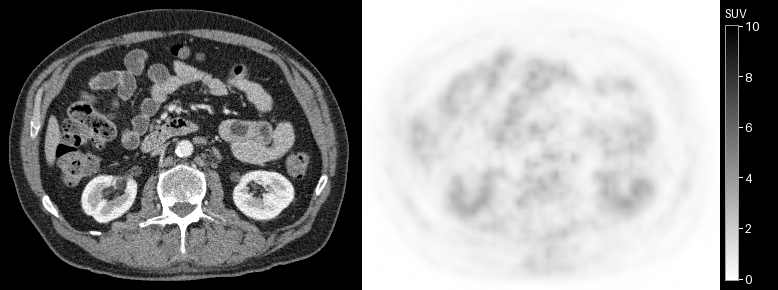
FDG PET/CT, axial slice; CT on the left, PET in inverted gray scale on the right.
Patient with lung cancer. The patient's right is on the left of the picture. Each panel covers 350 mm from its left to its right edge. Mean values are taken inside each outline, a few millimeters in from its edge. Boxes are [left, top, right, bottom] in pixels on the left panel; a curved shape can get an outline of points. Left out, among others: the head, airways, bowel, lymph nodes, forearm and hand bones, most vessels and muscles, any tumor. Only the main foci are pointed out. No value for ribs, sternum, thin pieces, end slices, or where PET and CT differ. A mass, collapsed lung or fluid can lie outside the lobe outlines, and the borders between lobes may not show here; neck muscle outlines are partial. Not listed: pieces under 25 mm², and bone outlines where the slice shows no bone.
Abdomen.
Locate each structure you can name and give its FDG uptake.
Left kidney [233, 171, 293, 219]: SUVmean 2.3. Right kidney, [82, 174, 136, 222], SUVmean 2.5. Liver [45, 116, 61, 167]: SUVmean 2.0. Aorta, [176, 140, 193, 156], SUVmean 1.5. Inferior vena cava: [153, 145, 165, 153]. Left deep back muscles [188, 223, 262, 264]: SUVmean 0.9. Right deep back muscles, [93, 228, 178, 265], SUVmean 0.8. Left psoas: [208, 174, 222, 210]. The right psoas is at [142, 180, 155, 215], SUVmean 1.0. Vertebra, outline 180,165 195,169 204,177 205,190 199,207 203,214 213,219 202,216 185,226 184,250 180,249 182,234 178,222 140,225 162,215 163,206 157,192 160,176, SUVmean 1.9. Right ribs at [31, 122, 38, 138] and [43, 197, 58, 216] and [91, 231, 101, 235]. Left rib at [316, 177, 326, 195].